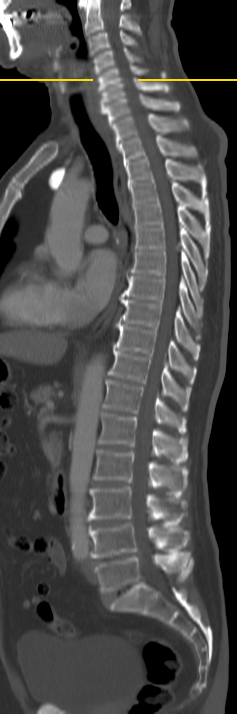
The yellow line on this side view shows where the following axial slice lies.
The line crosses the C5 vertebral body.
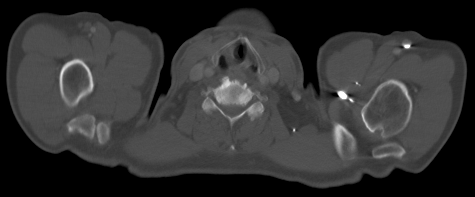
CT, axial slice, bone window.
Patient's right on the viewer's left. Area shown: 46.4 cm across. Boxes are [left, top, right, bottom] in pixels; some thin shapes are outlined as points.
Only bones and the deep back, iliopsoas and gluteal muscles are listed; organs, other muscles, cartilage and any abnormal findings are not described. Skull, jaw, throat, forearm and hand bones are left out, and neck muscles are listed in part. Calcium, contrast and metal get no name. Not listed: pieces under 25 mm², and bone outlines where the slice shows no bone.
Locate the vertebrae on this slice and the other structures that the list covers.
| Structure | Location |
|---|---|
| C5 vertebra | [201, 77, 267, 104] |
| part of C6 | outline 206,97 229,117 236,117 257,102 262,103 263,110 254,117 244,113 231,124 229,118 216,108 206,111 201,107 and [214, 91, 225, 104] |
| left clavicle | [331, 123, 356, 157] |
| right clavicle | [96, 123, 109, 143] |
| left humerus | [361, 78, 411, 140] |
| right humerus | [59, 58, 93, 108] |
| left scapula | [372, 140, 404, 158] |
| right scapula | [66, 114, 95, 137] |
| left deep back muscles (part) | [238, 122, 262, 145] |
| right deep back muscles (part) | [197, 122, 222, 144] |